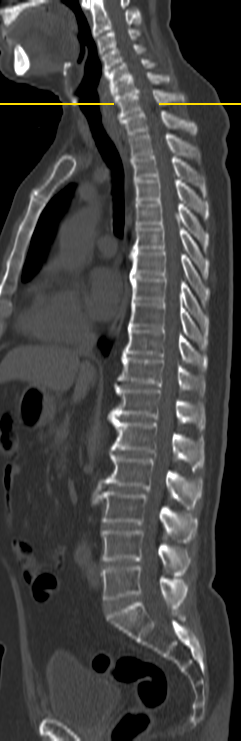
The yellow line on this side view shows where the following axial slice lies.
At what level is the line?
The line crosses the C7 vertebral body.
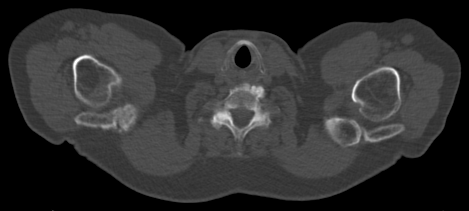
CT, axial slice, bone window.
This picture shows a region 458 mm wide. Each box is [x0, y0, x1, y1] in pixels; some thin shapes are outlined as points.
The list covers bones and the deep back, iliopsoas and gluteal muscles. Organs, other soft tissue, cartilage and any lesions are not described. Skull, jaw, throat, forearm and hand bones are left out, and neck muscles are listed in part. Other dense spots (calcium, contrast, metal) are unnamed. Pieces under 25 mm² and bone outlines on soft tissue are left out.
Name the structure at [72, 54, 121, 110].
Right humerus.
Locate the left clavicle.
At [324, 118, 361, 145].
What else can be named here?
Right scapula: [75, 102, 118, 129]
Right deep back muscles (part): [201, 128, 231, 151]
C7 vertebra: outline 237,87 253,91 259,102 268,108 279,108 279,111 269,114 268,125 250,128 240,142 225,124 213,125 215,112 204,107 206,103 222,102
Left scapula: [359, 123, 403, 142]
Right clavicle: [117, 105, 138, 130]
Left deep back muscles (part): [246, 128, 275, 153]
Left humerus: [351, 66, 401, 122]